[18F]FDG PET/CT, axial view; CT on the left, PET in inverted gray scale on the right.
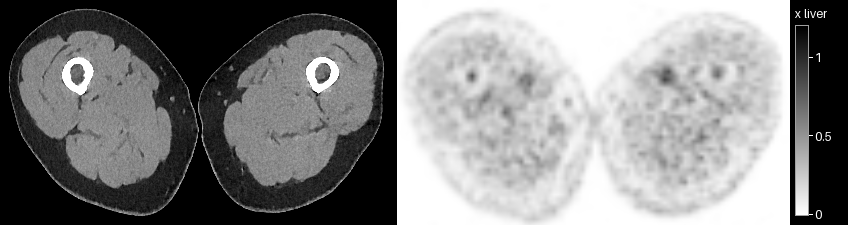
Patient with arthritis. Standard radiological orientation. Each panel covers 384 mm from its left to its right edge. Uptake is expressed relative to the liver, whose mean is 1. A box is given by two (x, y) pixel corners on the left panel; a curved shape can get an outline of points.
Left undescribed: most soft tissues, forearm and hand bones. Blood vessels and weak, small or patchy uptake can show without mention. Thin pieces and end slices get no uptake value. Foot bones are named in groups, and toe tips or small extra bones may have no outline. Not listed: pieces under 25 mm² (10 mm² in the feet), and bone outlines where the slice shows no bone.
Thigh level.
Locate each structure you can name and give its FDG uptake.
Structures:
- Left femur: (306, 55)-(339, 90); about 0.3 x liver
- Right femur: (62, 55)-(93, 94); about 0.3 x liver